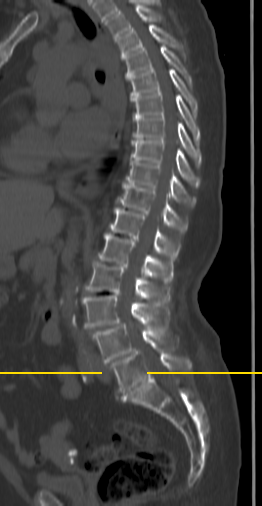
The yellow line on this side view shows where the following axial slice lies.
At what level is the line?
Level: L5.
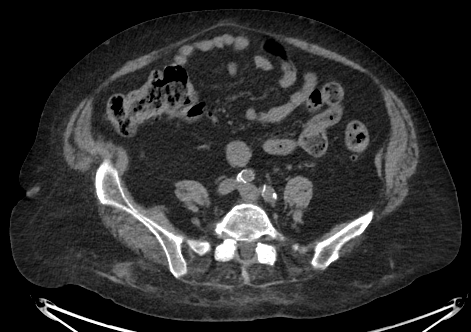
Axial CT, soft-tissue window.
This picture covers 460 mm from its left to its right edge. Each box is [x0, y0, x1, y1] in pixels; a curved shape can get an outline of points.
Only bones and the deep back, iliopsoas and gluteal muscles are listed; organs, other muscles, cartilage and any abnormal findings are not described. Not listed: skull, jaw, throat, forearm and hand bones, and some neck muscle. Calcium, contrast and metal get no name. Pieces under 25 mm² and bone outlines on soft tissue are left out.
Structures:
L5 vertebra: [216, 204, 283, 240] and [258, 252, 271, 263] and [221, 252, 232, 260]
Left ilium: outline 370,212 371,218 365,228 346,241 334,259 323,268 313,265 319,243
Right ilium: outline 105,160 116,172 121,190 133,207 180,239 184,273 175,276 171,272 165,251 147,227 125,211 100,200 96,179
Sacrum: [188, 241, 208, 254] and [218, 243, 231, 252]
Left deep back muscles: [254, 265, 306, 289]
Right deep back muscles: [192, 260, 239, 292]
Left gluteus medius: [346, 247, 353, 253]
Right gluteus medius: [100, 208, 164, 264]
Left psoas: [283, 178, 311, 211]
Right psoas: [177, 181, 207, 207]
Right iliacus: [143, 209, 171, 228]